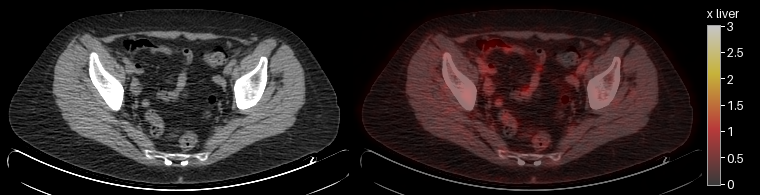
FDG PET/CT, transverse slice; CT on the left, PET fused with CT on the right.
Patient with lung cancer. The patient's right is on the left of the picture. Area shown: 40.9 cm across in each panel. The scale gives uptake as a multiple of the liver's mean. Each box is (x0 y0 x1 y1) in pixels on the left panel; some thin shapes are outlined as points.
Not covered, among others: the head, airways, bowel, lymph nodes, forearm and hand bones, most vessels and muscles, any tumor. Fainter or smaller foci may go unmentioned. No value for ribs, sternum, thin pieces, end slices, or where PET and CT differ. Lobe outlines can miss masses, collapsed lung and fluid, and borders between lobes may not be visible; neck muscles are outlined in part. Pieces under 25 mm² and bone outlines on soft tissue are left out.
Pelvis.
| Structure | Location | Uptake |
|---|---|---|
| left external iliac artery | (230 59 236 65) | - |
| right external iliac artery | (123 58 128 63) | - |
| left external iliac vein | (224 64 232 74) | - |
| right external iliac vein | (126 63 133 74) | - |
| left gluteus maximus | outline 295,108 291,124 282,131 256,140 222,160 213,159 214,153 243,128 | about 0.2 x liver |
| right gluteus maximus | outline 60,102 71,105 117,130 141,151 145,159 133,159 78,132 65,119 | about 0.3 x liver |
| left gluteus medius | (251 55 302 120) | about 0.3 x liver |
| right gluteus medius | outline 66,51 72,54 77,80 95,106 110,120 105,120 90,110 63,102 57,96 56,68 60,56 | about 0.3 x liver |
| left gluteus minimus | outline 276,55 280,57 278,83 267,102 259,107 258,104 271,78 270,62 | - |
| right gluteus minimus | outline 78,50 85,55 87,73 103,104 89,93 78,74 | - |
| left iliopsoas muscle | (232 42 271 78) | about 0.3 x liver |
| right iliopsoas muscle | outline 89,40 99,43 123,66 124,76 120,81 105,69 97,55 88,47 | about 0.3 x liver |
| left iliac bone | (234 57 267 109) | about 0.4 x liver |
| right iliac bone | (89 53 122 109) | about 0.4 x liver |
| sacrum | (145 150 207 165) | - |